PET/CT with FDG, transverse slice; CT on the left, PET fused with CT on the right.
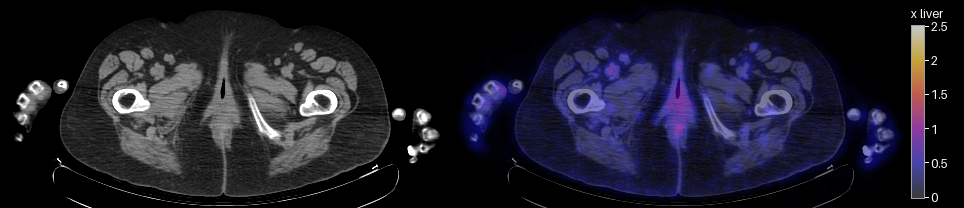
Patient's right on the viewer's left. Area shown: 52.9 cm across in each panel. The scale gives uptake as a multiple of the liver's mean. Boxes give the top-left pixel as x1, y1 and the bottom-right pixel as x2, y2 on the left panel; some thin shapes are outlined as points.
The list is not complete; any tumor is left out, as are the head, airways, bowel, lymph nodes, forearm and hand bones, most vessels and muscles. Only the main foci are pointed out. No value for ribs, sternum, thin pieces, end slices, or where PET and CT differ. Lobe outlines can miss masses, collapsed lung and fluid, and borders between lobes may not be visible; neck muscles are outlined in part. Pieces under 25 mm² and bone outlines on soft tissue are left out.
Pelvis.
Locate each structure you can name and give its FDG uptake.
Outlined structures:
Left gluteus maximus: x1=272 y1=127 x2=329 y2=173; mean uptake 0.3 times the liver's
Right gluteus maximus: x1=119 y1=128 x2=176 y2=169; mean uptake 0.3 times the liver's
Left inferior pubic (ischiopubic) ramus and ischium: outline 249,97 254,100 266,124 277,133 275,138 270,138 260,131 249,104
Left femur: x1=300 y1=89 x2=337 y2=115; mean uptake 0.2 times the liver's
Right femur: x1=112 y1=89 x2=148 y2=112; mean uptake 0.3 times the liver's